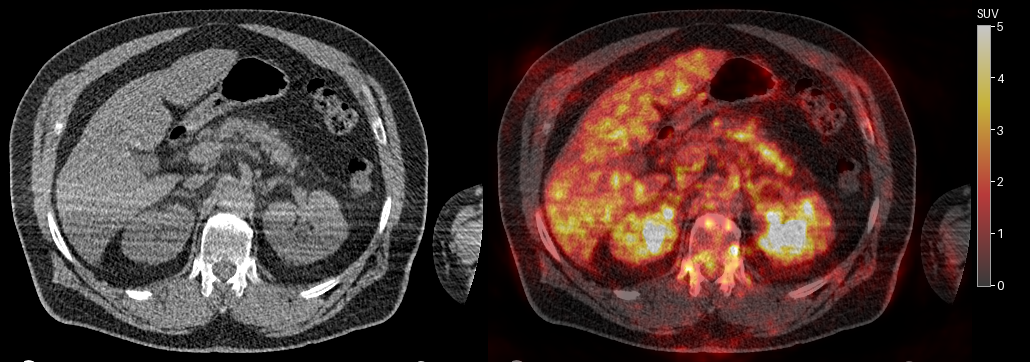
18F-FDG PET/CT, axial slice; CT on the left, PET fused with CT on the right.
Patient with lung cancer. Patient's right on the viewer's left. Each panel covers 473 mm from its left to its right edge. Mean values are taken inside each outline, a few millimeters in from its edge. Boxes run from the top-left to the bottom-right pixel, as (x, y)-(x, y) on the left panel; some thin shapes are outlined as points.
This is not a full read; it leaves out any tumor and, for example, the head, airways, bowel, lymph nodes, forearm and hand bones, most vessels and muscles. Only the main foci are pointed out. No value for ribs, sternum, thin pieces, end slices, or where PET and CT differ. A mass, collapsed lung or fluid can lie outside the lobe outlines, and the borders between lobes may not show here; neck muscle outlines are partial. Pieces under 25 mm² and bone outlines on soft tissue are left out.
Abdominal level.
On this slice:
Left adrenal gland: (261, 175)-(288, 194)
Right adrenal gland: (175, 189)-(194, 197)
Gallbladder: (133, 152)-(157, 171)
Left kidney: (263, 190)-(348, 263); SUVmean 4.4
Right kidney: (121, 204)-(194, 263); SUVmean 4.0
Liver: (56, 49)-(237, 263); SUVmean 2.3 outside the focus
Pancreas: outline (230, 116) (259, 119) (279, 130) (280, 139) (291, 147) (299, 163) (292, 171) (287, 171) (286, 166) (273, 162) (257, 142) (243, 142) (232, 137) (231, 143) (224, 148) (217, 140) (204, 140); SUVmean 2.4
Stomach: (186, 55)-(288, 123); SUVmean 0.6
Aorta: (220, 176)-(251, 209); SUVmean 1.8
Inferior vena cava: (184, 173)-(208, 188)
Portal and splenic vein: (189, 141)-(223, 163) and (230, 143)-(259, 159); SUVmean 1.8
Left deep back muscles: (232, 287)-(305, 328); SUVmean 0.5
Right deep back muscles: (138, 284)-(215, 328); SUVmean 0.4
Vertebra: (200, 213)-(252, 296); SUVmean 2.1
Right ribs: (47, 212)-(69, 257) and (190, 264)-(198, 276) and (126, 290)-(151, 299)
Left ribs: (373, 121)-(385, 142) and (381, 196)-(389, 228) and (248, 267)-(260, 282) and (303, 278)-(339, 297)
Increased uptake in or close to the left kidney lies at (272, 211)-(319, 254) and (314, 201)-(324, 219); highest among them: peak above SUV 5, the top of the scale. Increased uptake in or close to the right kidney lies at (139, 235)-(147, 242), (150, 219)-(183, 253) and (175, 208)-(184, 220); highest among them: peak above SUV 5, the top of the scale.
There is a focus of increased uptake over the liver (peak SUV 4.4 in this picture), at (118, 210)-(120, 219).